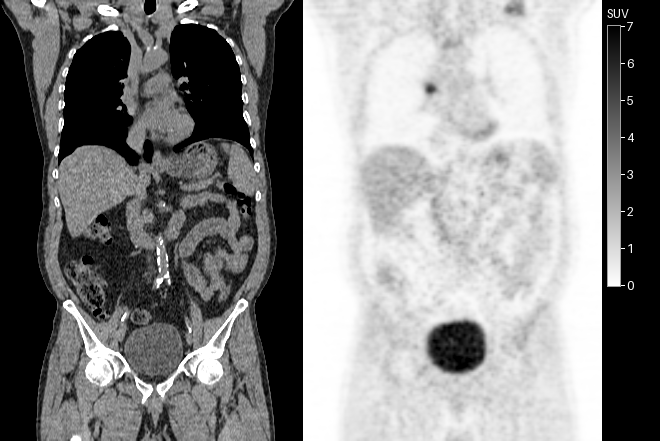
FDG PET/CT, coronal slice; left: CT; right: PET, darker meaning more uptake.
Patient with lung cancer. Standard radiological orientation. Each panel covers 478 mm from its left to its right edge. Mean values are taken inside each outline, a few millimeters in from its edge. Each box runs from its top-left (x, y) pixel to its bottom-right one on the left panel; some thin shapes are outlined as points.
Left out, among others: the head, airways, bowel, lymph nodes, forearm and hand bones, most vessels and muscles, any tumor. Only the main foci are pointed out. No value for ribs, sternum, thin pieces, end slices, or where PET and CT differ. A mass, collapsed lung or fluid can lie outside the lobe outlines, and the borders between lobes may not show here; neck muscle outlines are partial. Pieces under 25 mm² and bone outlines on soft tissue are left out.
The plane lies in the middle of the trunk.
[{"structure": "urinary bladder", "location": "(124, 323) to (181, 374)", "uptake": "peak over SUV 7, where the scale ends"}, {"structure": "liver", "location": "(58, 146) to (132, 237) and (139, 165) to (150, 187)", "uptake": "SUVmean about 1.9"}, {"structure": "left lower lobe", "location": "(175, 116) to (252, 153)", "uptake": "SUVmean about 0.3"}, {"structure": "right lower lobe", "location": "(58, 120) to (135, 162) and (145, 141) to (151, 159)", "uptake": "SUVmean about 0.3"}, {"structure": "right middle lobe", "location": "(63, 99) to (130, 125)", "uptake": "SUVmean about 0.3"}, {"structure": "left upper lobe", "location": "(170, 24) to (241, 127)", "uptake": "SUVmean about 0.3"}, {"structure": "right upper lobe", "location": "(63, 32) to (130, 115)", "uptake": "SUVmean about 0.3"}, {"structure": "pancreas", "location": "(136, 210) to (153, 226) and (184, 182) to (205, 192)"}, {"structure": "spleen", "location": "(222, 144) to (254, 194)", "uptake": "SUVmean about 1.7"}, {"structure": "stomach", "location": "(161, 143) to (217, 179)", "uptake": "SUVmean about 1.5"}, {"structure": "left thyroid lobe", "location": "(149, 4) to (163, 22)"}, {"structure": "right thyroid lobe", "location": "(136, 6) to (146, 22)"}, {"structure": "myocardium", "location": "(164, 109) to (196, 142)", "uptake": "SUVmean about 1.8"}, {"structure": "left atrium", "location": "(145, 99) to (177, 132)", "uptake": "SUVmean about 1.3"}, {"structure": "right atrium", "location": "(132, 118) to (146, 136)", "uptake": "SUVmean about 1.1"}, {"structure": "left ventricle", "location": "(167, 113) to (185, 134)", "uptake": "SUVmean about 1.4"}, {"structure": "aorta", "location": "(140, 49) to (166, 74) and (157, 242) to (167, 273)", "uptake": "SUVmean about 1.3"}, {"structure": "left iliac artery", "location": "(185, 317) to (191, 331)"}, {"structure": "left common iliac artery", "location": "(164, 272) to (169, 282)"}, {"structure": "right common iliac artery", "location": "(153, 274) to (163, 286)"}, {"structure": "right iliac artery", "location": "(120, 313) to (127, 324)"}, {"structure": "left external iliac vein", "location": "(186, 332) to (191, 344)"}, {"structure": "right iliac vein", "location": "(117, 323) to (125, 341)"}, {"structure": "inferior vena cava", "location": "(126, 129) to (144, 170) and (129, 173) to (144, 200)", "uptake": "SUVmean about 1.2"}, {"structure": "portal and splenic vein", "location": "(202, 173) to (219, 185) and (179, 186) to (185, 189)"}, {"structure": "pulmonary artery", "location": "(142, 73) to (169, 95)", "uptake": "SUVmean about 1.5"}, {"structure": "left gluteus medius", "location": "(239, 317) to (253, 357)", "uptake": "SUVmean about 1.1"}, {"structure": "right gluteus medius", "location": "(52, 323) to (67, 359)", "uptake": "SUVmean about 1.1"}, {"structure": "left gluteus minimus", "location": "(228, 317) to (242, 365)", "uptake": "SUVmean about 1.0"}, {"structure": "right gluteus minimus", "location": "(67, 313) to (80, 359)", "uptake": "SUVmean about 1.2"}, {"structure": "left iliopsoas", "location": "(192, 304) to (234, 346) and (217, 372) to (231, 401)", "uptake": "SUVmean about 1.0"}, {"structure": "right iliopsoas", "location": "(82, 313) to (116, 348) and (79, 385) to (95, 408)", "uptake": "SUVmean about 1.1"}, {"structure": "left hip bone", "location": "outline (240, 298) (244, 298) (247, 305) (234, 317) (222, 347) (222, 354) (206, 357) (199, 367) (199, 364) (197, 364) (193, 374) (178, 372) (172, 379) (170, 386) (165, 390) (163, 397) (161, 397) (157, 393) (157, 383) (170, 377) (178, 369) (183, 358) (189, 353) (211, 341) (218, 328) (231, 316)", "uptake": "SUVmean about 1.5"}, {"structure": "right ilium and acetabulum", "location": "outline (65, 300) (71, 300) (76, 311) (80, 313) (81, 318) (93, 332) (97, 341) (107, 349) (117, 351) (127, 362) (131, 372) (126, 372) (115, 378) (115, 372) (111, 365) (109, 367) (105, 361) (92, 359) (86, 354) (77, 319) (63, 307)", "uptake": "SUVmean about 1.3"}, {"structure": "right pubic bone", "location": "(133, 375) to (152, 402)", "uptake": "SUVmean about 1.4"}, {"structure": "left clavicle", "location": "(178, 0) to (196, 12)", "uptake": "SUVmean about 0.9"}, {"structure": "right clavicle", "location": "(98, 4) to (116, 16)", "uptake": "SUVmean about 0.8"}, {"structure": "left femur", "location": "(197, 358) to (222, 386)", "uptake": "SUVmean about 0.8"}, {"structure": "right femur", "location": "(85, 358) to (112, 386) and (70, 433) to (80, 440)", "uptake": "SUVmean about 0.8"}, {"structure": "right humerus", "location": "(31, 0) to (45, 7)"}, {"structure": "right ribs", "location": "(102, 24) to (117, 31) and (84, 36) to (91, 40) and (68, 49) to (75, 57) and (63, 68) to (67, 76) and (59, 84) to (64, 93) and (58, 101) to (64, 110) and (58, 118) to (62, 132) and (54, 146) to (58, 155) and (52, 171) to (56, 177) and (54, 199) to (58, 207)"}, {"structure": "left ribs", "location": "(180, 19) to (199, 23) and (207, 24) to (217, 29) and (226, 38) to (233, 46) and (236, 56) to (240, 65) and (240, 75) to (245, 83) and (242, 94) to (247, 102) and (243, 111) to (250, 125) and (250, 139) to (254, 147) and (254, 163) to (258, 172) and (255, 191) to (259, 200)"}]
A focus of increased uptake lies in the chest, right of the midline, next to the right upper lobe, at (121, 83) to (133, 95); peak SUV 5.6 in this picture. There is a focus of increased uptake at the level of the lower neck, 10 cm left of the midline (peak SUV 4.0 in this picture), at (202, 4) to (219, 14). A focus of increased uptake lies in the chest, near the midline, at (141, 41) to (145, 46); peak SUV 2.7 in this picture.